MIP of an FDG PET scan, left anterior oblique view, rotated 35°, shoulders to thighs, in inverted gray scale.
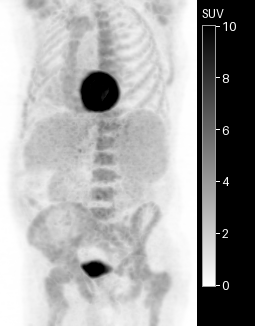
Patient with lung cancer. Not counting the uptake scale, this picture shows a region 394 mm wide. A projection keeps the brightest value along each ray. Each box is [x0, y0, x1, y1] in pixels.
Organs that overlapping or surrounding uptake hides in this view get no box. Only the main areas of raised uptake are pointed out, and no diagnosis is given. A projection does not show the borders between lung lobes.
[{"structure": "heart", "location": "[43, 62, 122, 115]", "uptake": "peak over SUV 10, where the scale ends"}, {"structure": "spleen", "location": "[107, 107, 168, 185]", "uptake": "projected value about SUV 2.5"}, {"structure": "liver", "location": "[20, 110, 106, 174]", "uptake": "projected value about SUV 2.5"}, {"structure": "right kidney", "location": "[43, 163, 79, 207]", "uptake": "peak SUV 2.9 in this picture"}, {"structure": "left kidney", "location": "[109, 170, 147, 212]", "uptake": "peak SUV 2.8 in this picture"}, {"structure": "urinary bladder", "location": "[76, 257, 116, 282]", "uptake": "peak over SUV 10, where the scale ends"}]